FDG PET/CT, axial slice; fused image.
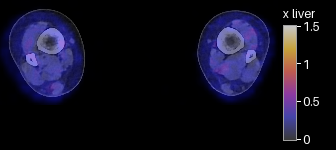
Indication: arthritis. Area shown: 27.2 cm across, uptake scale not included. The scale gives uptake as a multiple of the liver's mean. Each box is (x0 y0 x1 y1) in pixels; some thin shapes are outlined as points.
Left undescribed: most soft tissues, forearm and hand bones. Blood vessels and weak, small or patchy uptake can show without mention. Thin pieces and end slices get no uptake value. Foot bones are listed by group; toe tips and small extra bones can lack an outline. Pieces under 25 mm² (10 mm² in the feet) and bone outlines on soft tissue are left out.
The slice passes through the lower legs.
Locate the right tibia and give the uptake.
At (36 28 64 54); about 0.2 x liver.
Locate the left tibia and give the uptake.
At (217 26 244 54); about 0.1 x liver.
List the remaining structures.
Right fibula: (25 52 37 65)
Left fibula: (245 49 256 62)